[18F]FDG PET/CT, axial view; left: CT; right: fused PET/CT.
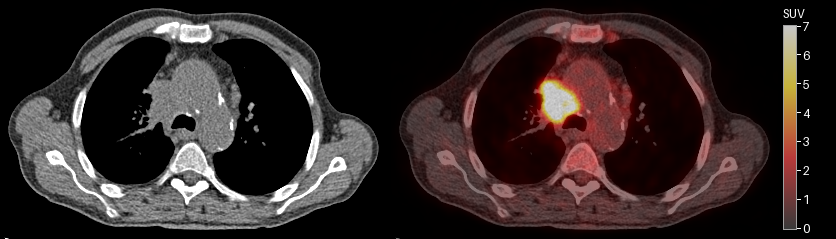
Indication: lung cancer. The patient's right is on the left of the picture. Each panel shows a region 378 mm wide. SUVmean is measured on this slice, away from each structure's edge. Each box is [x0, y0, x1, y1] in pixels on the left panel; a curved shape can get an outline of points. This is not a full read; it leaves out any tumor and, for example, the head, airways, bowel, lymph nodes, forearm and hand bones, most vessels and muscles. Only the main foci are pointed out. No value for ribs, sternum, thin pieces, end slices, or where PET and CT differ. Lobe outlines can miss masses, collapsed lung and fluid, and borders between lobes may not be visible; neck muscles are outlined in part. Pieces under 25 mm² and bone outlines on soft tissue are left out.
Thoracic level.
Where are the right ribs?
At [73, 92, 84, 126] and [79, 152, 95, 177] and [158, 168, 171, 184] and [102, 184, 123, 197].
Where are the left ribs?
At [292, 70, 312, 104] and [305, 132, 318, 169] and [208, 170, 243, 199] and [270, 184, 297, 201].
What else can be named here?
Left upper lobe: [213, 39, 311, 169]; SUVmean 0.4
Left lower lobe: [215, 155, 297, 194]; SUVmean 0.4
Left deep back muscles: [193, 193, 229, 214]; SUVmean 0.7
Sternum: [178, 24, 211, 41]
Vertebra: [173, 142, 209, 175] and [171, 179, 207, 201]; SUVmean 1.8
Right deep back muscles: [150, 190, 183, 212]; SUVmean 0.7
Right scapula: outline 53,150 62,155 66,164 74,172 77,181 85,189 102,197 115,212 113,215 107,212 105,204 97,196 78,186 67,168 60,164 52,164 48,160 46,154
Right lower lobe: [101, 161, 167, 183]
Aorta: [179, 61, 234, 152]; SUVmean 1.3
Right upper lobe: [82, 38, 174, 171]; SUVmean 0.4
Left scapula: outline 336,157 344,160 344,169 328,173 314,189 291,201 282,211 277,211 289,198 300,195 311,187
Focal uptake in the chest, right of the midline, next to the right upper lobe and the aorta, at [147, 78, 190, 125]: peak above SUV 7, the top of the scale.